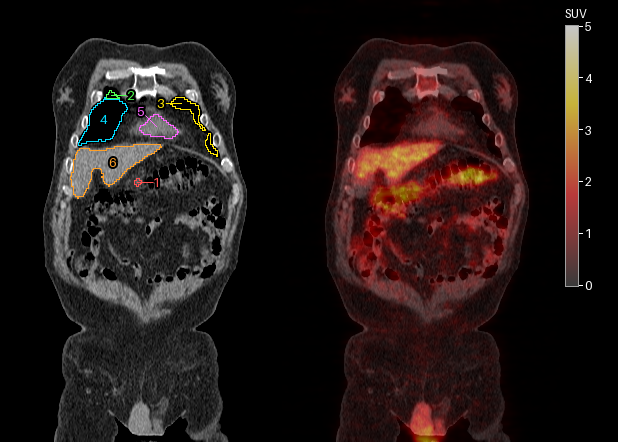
[18F]FDG PET/CT, coronal view; left: CT; right: fused PET/CT.
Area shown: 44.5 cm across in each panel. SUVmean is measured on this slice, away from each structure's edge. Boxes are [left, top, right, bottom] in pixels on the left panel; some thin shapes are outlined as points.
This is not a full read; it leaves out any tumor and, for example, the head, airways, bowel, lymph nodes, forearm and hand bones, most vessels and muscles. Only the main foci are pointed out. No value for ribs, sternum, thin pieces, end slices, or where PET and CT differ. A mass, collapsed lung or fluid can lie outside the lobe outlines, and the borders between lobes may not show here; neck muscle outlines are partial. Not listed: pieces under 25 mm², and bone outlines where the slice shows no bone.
The plane lies in the front part of the trunk.
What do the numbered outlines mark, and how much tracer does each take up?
1: stomach
2: right upper lobe
3: left upper lobe
4: right middle lobe, SUVmean 0.3, well below the liver
5: right ventricle
6: liver, SUVmean 2.4
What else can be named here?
Sternum: [133, 67, 157, 98]
Right ribs: [91, 92, 100, 102] and [82, 116, 86, 126] and [71, 135, 77, 145] and [66, 157, 72, 171]
Left ribs: [190, 90, 196, 98] and [199, 114, 206, 124] and [213, 133, 219, 143] and [225, 157, 229, 162]